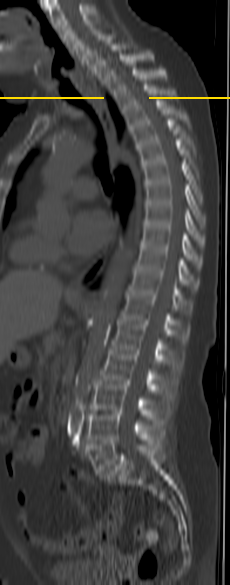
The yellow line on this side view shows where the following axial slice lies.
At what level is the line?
The line runs through the body of T2.
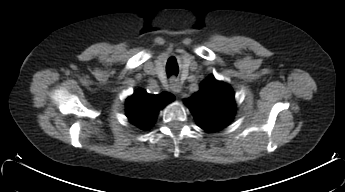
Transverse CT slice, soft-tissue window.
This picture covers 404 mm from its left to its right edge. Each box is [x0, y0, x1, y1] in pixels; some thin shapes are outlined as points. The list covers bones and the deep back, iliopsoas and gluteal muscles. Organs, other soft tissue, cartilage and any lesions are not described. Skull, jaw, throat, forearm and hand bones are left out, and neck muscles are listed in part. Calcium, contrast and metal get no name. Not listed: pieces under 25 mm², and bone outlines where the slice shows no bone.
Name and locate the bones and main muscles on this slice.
[{"structure": "T2 vertebra", "location": "[163, 103, 185, 121] and [160, 128, 172, 136] and [174, 133, 184, 144] and [174, 148, 178, 156]"}, {"structure": "part of T3", "location": "[182, 126, 200, 138] and [150, 134, 160, 142]"}, {"structure": "left 1st rib", "location": "[213, 71, 228, 82]"}, {"structure": "left 2nd rib", "location": "[235, 92, 243, 103]"}, {"structure": "left 3rd rib", "location": "[226, 119, 241, 132] and [191, 124, 199, 131]"}, {"structure": "right 1st rib", "location": "[120, 89, 132, 100]"}, {"structure": "right 2nd rib", "location": "[118, 115, 127, 125]"}, {"structure": "right 3rd rib", "location": "[139, 133, 152, 140]"}, {"structure": "left clavicle", "location": "[197, 47, 215, 61]"}, {"structure": "right clavicle", "location": "[126, 53, 147, 70]"}, {"structure": "right humerus", "location": "[50, 86, 76, 108]"}, {"structure": "left scapula", "location": "outline 279,101 287,102 288,106 276,116 271,134 275,147 269,150 269,136 264,130 254,129 245,134 244,132 251,125 261,124 267,118 271,107"}, {"structure": "right scapula", "location": "[60, 98, 99, 116] and [69, 123, 79, 146]"}, {"structure": "left deep back muscles", "location": "[181, 138, 203, 153]"}, {"structure": "right deep back muscles", "location": "[152, 136, 172, 152]"}]